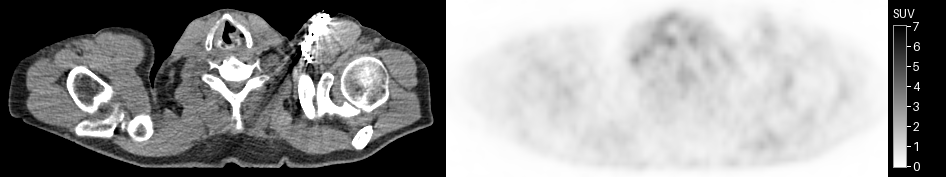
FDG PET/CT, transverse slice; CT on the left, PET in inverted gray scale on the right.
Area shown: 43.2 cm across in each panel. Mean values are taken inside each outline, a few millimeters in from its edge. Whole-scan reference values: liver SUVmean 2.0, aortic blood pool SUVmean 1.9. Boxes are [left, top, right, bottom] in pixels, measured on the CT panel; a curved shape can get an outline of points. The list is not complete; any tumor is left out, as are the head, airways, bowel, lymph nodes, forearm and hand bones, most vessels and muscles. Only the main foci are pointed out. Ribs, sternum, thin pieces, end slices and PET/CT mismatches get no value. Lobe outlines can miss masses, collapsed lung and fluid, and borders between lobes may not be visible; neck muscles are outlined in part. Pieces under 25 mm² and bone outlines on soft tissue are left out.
Lower neck.
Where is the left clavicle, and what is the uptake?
At [299, 73, 315, 117] and outline 322,14 326,14 329,21 317,38 309,43 310,60 308,60 303,54 302,43 309,35 313,20; SUVmean about 0.9.
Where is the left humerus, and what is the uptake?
At [341, 57, 388, 112]; SUVmean about 0.6.
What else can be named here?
Left deep back muscles (part): [245, 97, 264, 124]; SUVmean about 0.9
Right clavicle: [122, 114, 153, 140]; SUVmean about 0.8
Left scapula: [315, 74, 363, 117] and [353, 126, 372, 149]; SUVmean about 0.9
Right scapula: [76, 103, 121, 137]; SUVmean about 0.7
Right deep back muscles (part): [196, 97, 225, 127]; SUVmean about 1.0
Right humerus: [67, 66, 115, 116]; SUVmean about 0.9
Cervical vertebrae (parts of two levels): [209, 58, 259, 79] and outline 203,75 219,78 233,94 241,92 249,80 260,75 267,77 239,101 241,127 237,127 239,120 231,101 205,82; SUVmean about 1.5
Focal uptake in the lower neck, near the midline, in front of the spine, at [220, 38, 226, 44]: peak SUV 3.0 in this picture.